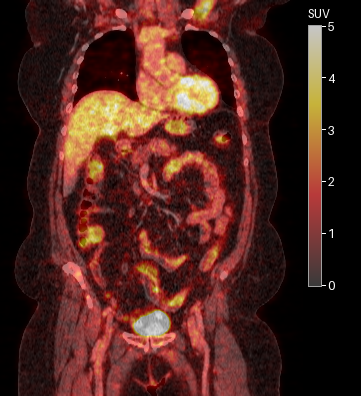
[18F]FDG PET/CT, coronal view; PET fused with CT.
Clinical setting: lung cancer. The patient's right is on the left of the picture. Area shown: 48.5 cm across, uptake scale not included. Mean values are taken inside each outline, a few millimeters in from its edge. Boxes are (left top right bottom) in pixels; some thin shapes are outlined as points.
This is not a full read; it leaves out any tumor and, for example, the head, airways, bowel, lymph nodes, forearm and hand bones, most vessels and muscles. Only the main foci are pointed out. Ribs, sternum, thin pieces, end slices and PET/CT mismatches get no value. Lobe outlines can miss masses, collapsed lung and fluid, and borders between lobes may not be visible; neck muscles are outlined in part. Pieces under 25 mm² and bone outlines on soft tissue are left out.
The plane lies in the middle of the trunk.
[{"structure": "urinary bladder", "location": "(146 323 162 335)", "uptake": "peak over SUV 5, where the scale ends"}, {"structure": "liver", "location": "outline 98,90 119,92 130,101 138,103 143,109 168,115 139,136 129,136 127,134 128,125 121,127 117,134 99,134 96,136 93,139 91,151 81,160 76,169 72,189 69,194 63,196 65,135 68,130 70,114 77,101", "uptake": "SUVmean about 3.1"}, {"structure": "right lower lobe", "location": "(73 94 84 104)"}, {"structure": "right middle lobe", "location": "(76 66 137 100)", "uptake": "SUVmean about 0.5, well below the liver"}, {"structure": "left upper lobe", "location": "(182 32 234 106)", "uptake": "SUVmean about 0.5, well below the liver"}, {"structure": "right upper lobe", "location": "(80 30 134 67)", "uptake": "SUVmean about 0.4, well below the liver"}, {"structure": "pancreas", "location": "(130 139 175 168) and (132 182 140 194)", "uptake": "SUVmean about 1.8, below the liver"}, {"structure": "stomach", "location": "(164 114 196 136)", "uptake": "SUVmean about 2.6, below the liver"}, {"structure": "left thyroid lobe", "location": "(152 0 162 16)"}, {"structure": "right thyroid lobe", "location": "(144 0 148 8) and (149 0 151 7)"}, {"structure": "myocardium", "location": "outline 190,73 206,75 217,84 218,100 212,110 203,113 192,113 184,112 174,106 171,92 178,96 185,105 195,109 207,107 214,98 212,86 205,80 201,78 191,82 183,82 181,80 181,77", "uptake": "SUVmean about 3.8, above the liver"}, {"structure": "right atrium", "location": "(135 71 170 108)", "uptake": "SUVmean about 2.4, below the liver"}, {"structure": "left ventricle", "location": "(171 79 213 108)", "uptake": "SUVmean about 3.8, above the liver"}, {"structure": "aorta", "location": "(143 38 176 87)", "uptake": "SUVmean about 2.3, below the liver"}, {"structure": "left external iliac or femoral artery", "location": "(193 308 203 331)"}, {"structure": "right external iliac or femoral artery", "location": "(103 306 109 316)"}, {"structure": "left external iliac or femoral vein", "location": "(187 315 198 341)", "uptake": "SUVmean about 2.0, below the liver"}, {"structure": "right external iliac or femoral vein", "location": "(104 313 112 342)"}, {"structure": "portal and splenic vein", "location": "(122 126 126 130)"}, {"structure": "pulmonary artery", "location": "(166 54 184 70)", "uptake": "SUVmean about 2.5, below the liver"}, {"structure": "right gluteus minimus", "location": "(71 278 75 286)"}, {"structure": "left iliopsoas", "location": "(204 289 216 327)", "uptake": "SUVmean about 1.0"}, {"structure": "right iliopsoas", "location": "(84 285 101 342)", "uptake": "SUVmean about 1.4"}, {"structure": "left pubic bone", "location": "(150 332 175 350)", "uptake": "SUVmean about 2.1"}, {"structure": "left ilium", "location": "(220 270 226 279)"}, {"structure": "right ilium", "location": "(63 261 84 288) and (86 297 90 305)", "uptake": "SUVmean about 1.8"}, {"structure": "right pubic bone", "location": "(123 332 147 352)", "uptake": "SUVmean about 1.7"}, {"structure": "left clavicle", "location": "(182 9 192 18)"}, {"structure": "right clavicle", "location": "(116 9 125 18)"}, {"structure": "right ribs", "location": "(112 26 125 31) and (94 34 101 38) and (82 43 87 50) and (77 56 83 63) and (73 73 78 78) and (72 84 76 93) and (65 103 71 112) and (62 126 64 134) and (59 152 62 159)"}, {"structure": "left ribs", "location": "(185 24 197 31) and (209 32 217 37) and (223 43 228 50) and (228 58 231 65) and (230 75 236 82) and (233 90 238 98) and (237 107 242 115) and (242 135 246 142) and (244 158 247 164)"}]
Increased uptake in or close to the urinary bladder lies at (134 312 168 335); peak over SUV 5, where the scale ends.
There is a focus of increased uptake in the lower neck, left of the midline (peak SUV 4.7 in this picture), at (202 2 207 12).